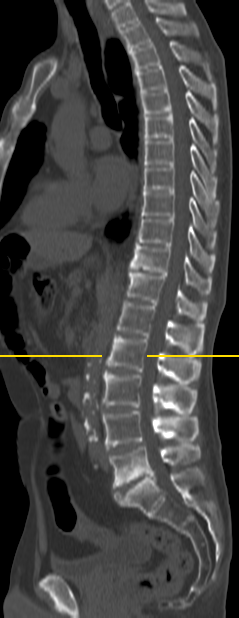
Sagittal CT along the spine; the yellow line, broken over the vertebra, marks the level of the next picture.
The line crosses the L2 vertebral body.
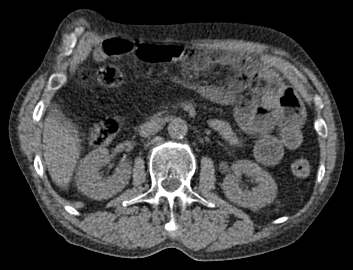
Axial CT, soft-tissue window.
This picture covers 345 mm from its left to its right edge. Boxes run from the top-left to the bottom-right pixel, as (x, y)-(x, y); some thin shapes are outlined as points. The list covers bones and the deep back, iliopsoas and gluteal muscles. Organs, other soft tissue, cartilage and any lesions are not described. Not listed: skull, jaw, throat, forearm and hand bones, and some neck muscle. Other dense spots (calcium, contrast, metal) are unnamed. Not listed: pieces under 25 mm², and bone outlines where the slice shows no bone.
Anatomy:
- Part of L1: (166, 223)-(174, 228)
- L2 vertebra: (123, 143)-(214, 206)
- Left 10th rib: (315, 120)-(326, 136)
- Left 11th rib: (318, 164)-(323, 180)
- Left 12th rib: (275, 217)-(286, 222)
- Right 9th rib: (49, 73)-(60, 88)
- Right 10th rib: (33, 101)-(43, 119)
- Right 11th rib: (35, 155)-(42, 174)
- Right 12th rib: (66, 206)-(77, 214)
- Left deep back muscles: (180, 206)-(248, 246)
- Right deep back muscles: (87, 207)-(165, 245)
- Left psoas: (198, 157)-(212, 191)
- Right psoas: (133, 158)-(143, 185)